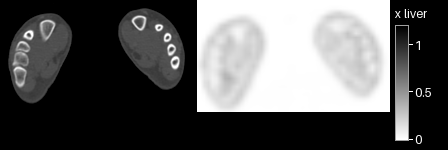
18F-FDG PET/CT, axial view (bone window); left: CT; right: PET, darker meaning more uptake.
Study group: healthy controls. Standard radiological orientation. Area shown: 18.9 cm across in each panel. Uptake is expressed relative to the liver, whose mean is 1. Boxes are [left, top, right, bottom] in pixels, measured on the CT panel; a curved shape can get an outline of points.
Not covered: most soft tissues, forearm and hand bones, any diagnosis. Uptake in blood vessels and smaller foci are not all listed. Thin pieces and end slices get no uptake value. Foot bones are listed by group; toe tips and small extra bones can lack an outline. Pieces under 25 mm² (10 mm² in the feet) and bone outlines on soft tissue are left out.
Ankle or foot level.
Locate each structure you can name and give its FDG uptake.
Left metatarsal bones outline 157,23 161,24 163,29 171,35 176,48 179,64 175,70 170,66 163,34 154,28 and [131, 15, 146, 31]: mean uptake 0.1 times the liver's. The right metatarsal bones are at outline 45,19 53,20 55,26 47,40 42,41 36,35 30,41 26,76 20,87 13,71 15,47 27,30, mean uptake 0.1 times the liver's.